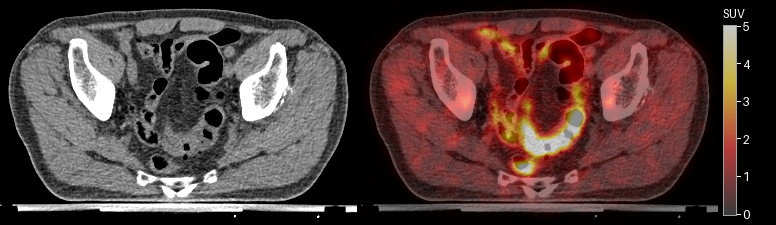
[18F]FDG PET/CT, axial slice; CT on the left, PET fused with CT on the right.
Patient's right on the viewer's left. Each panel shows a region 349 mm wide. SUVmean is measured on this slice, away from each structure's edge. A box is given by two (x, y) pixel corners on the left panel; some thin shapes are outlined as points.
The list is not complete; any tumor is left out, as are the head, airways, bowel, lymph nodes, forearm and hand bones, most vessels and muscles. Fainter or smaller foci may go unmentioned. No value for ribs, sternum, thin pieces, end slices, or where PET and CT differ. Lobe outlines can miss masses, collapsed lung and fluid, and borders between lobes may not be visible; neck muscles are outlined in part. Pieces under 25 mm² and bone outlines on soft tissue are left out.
Pelvic level.
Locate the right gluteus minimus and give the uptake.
Outline (49, 47) (59, 52) (65, 77) (84, 109) (72, 105) (60, 93) (46, 63) (45, 52); mean SUV 0.9.
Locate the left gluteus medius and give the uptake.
Outline (317, 55) (324, 55) (331, 66) (331, 93) (324, 111) (295, 139) (268, 148) (265, 143) (269, 127) (290, 117) (311, 88) (309, 63); mean SUV 1.0.
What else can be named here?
Left external iliac vein: (223, 61)-(233, 76)
Right gluteus medius: outline (32, 57) (39, 58) (44, 64) (57, 96) (91, 127) (93, 145) (82, 145) (55, 128) (31, 102) (23, 79) (23, 64); mean SUV 1.2
Left iliac bone: (240, 44)-(287, 120); mean SUV 1.0
Right iliac artery: (120, 43)-(131, 59)
Left gluteus minimus: (274, 52)-(310, 120); mean SUV 0.9
Right iliac bone: (68, 40)-(114, 119); mean SUV 1.3
Left gluteus maximus: outline (320, 120) (325, 121) (324, 143) (315, 160) (298, 176) (241, 190) (225, 190) (220, 186) (220, 178) (235, 166) (295, 146); mean SUV 0.7
Left iliac artery: (225, 47)-(234, 57)
Right iliac vein: (126, 58)-(136, 82)
Right iliopsoas muscle: (60, 29)-(122, 79); mean SUV 1.0
Right gluteus maximus: outline (31, 109) (41, 114) (54, 134) (75, 151) (92, 160) (125, 167) (133, 175) (136, 186) (131, 190) (117, 190) (110, 186) (69, 182) (58, 176) (38, 142) (29, 117); mean SUV 0.8
Sacrum: (160, 177)-(198, 197) and (137, 172)-(156, 185) and (203, 171)-(216, 182); mean SUV 0.8
Left iliopsoas muscle: (234, 30)-(296, 76); mean SUV 1.0
There is also increased uptake at (156, 163)-(170, 173) (peak above the display maximum of SUV 5), outside the named organs. Uptake is also increased at (160, 109)-(221, 154) (peak above the display maximum of SUV 5).